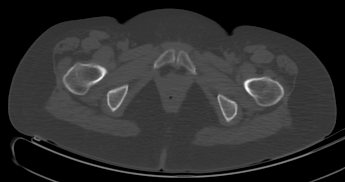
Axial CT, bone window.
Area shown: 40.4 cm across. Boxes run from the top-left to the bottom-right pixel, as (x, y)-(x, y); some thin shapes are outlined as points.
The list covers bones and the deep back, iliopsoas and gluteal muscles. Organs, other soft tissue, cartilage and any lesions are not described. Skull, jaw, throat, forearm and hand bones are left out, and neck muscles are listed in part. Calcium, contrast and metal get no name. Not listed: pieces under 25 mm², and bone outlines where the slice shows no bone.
Pelvic level.
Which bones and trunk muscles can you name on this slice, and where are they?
[{"structure": "left ischium", "location": "(217, 94)-(236, 122)"}, {"structure": "left pubis", "location": "(177, 50)-(195, 74)"}, {"structure": "right ischium", "location": "(107, 85)-(127, 111)"}, {"structure": "right body of the pubic bone", "location": "(154, 49)-(174, 68)"}, {"structure": "left femur", "location": "(243, 76)-(283, 106)"}, {"structure": "right femur", "location": "(63, 63)-(107, 94)"}, {"structure": "left gluteus maximus", "location": "(196, 108)-(288, 146)"}, {"structure": "right gluteus maximus", "location": "(50, 93)-(137, 135)"}, {"structure": "left iliopsoas muscle", "location": "(241, 63)-(254, 75)"}, {"structure": "right iliopsoas muscle", "location": "(94, 46)-(113, 62)"}]